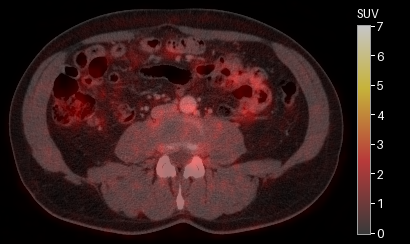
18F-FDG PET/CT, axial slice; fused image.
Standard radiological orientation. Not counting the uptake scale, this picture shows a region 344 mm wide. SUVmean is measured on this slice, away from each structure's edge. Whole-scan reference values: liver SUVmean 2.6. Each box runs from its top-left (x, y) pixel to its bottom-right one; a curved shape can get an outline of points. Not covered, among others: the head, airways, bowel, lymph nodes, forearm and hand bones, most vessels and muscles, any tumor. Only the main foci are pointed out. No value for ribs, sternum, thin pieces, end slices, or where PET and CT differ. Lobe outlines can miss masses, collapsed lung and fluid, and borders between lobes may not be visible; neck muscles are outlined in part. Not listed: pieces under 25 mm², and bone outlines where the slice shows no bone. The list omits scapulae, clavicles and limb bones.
The slice passes through the abdomen.
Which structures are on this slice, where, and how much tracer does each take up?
Outlined structures:
- Aorta: (179, 96) to (196, 112); SUVmean 2.0, below the liver
- Inferior vena cava: (151, 104) to (176, 117)
- Left deep back muscles: (188, 170) to (252, 215); SUVmean 0.7
- Right deep back muscles: (105, 173) to (173, 217); SUVmean 0.7
- Left psoas: (208, 118) to (242, 161); SUVmean 1.0
- Right psoas: (116, 121) to (152, 161); SUVmean 1.0
- Vertebrae (parts of two levels): (166, 144) to (173, 148) and (185, 144) to (196, 149) and (156, 155) to (169, 175) and (193, 156) to (204, 175) and (162, 162) to (175, 175) and (185, 162) to (199, 177) and (177, 192) to (182, 208)